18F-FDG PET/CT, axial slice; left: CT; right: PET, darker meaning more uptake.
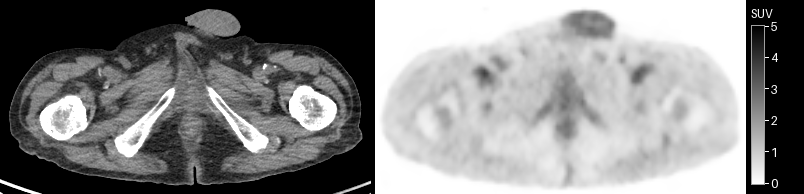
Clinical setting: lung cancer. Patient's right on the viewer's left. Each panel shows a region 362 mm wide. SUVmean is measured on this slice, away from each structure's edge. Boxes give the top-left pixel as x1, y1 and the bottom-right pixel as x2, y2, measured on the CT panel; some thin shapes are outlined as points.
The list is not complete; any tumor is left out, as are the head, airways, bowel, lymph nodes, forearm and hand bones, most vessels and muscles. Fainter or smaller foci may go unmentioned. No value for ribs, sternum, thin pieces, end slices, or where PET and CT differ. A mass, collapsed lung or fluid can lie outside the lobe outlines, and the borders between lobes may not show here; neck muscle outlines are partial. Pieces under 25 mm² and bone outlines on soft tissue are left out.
The slice passes through the pelvis.
[{"structure": "left gluteus maximus", "location": "x1=224 y1=139 x2=325 y2=172", "uptake": "SUVmean 1.2"}, {"structure": "right gluteus maximus", "location": "x1=62 y1=146 x2=165 y2=173", "uptake": "SUVmean 1.1"}, {"structure": "left iliopsoas", "location": "x1=280 y1=81 x2=294 y2=93"}, {"structure": "right iliopsoas", "location": "x1=79 y1=87 x2=91 y2=100"}, {"structure": "left inferior pubic (ischiopubic) ramus and ischium", "location": "outline 207,87 267,138 265,147 253,152 244,145 211,100", "uptake": "SUVmean 0.8"}, {"structure": "right inferior pubic (ischiopubic) ramus and ischium", "location": "outline 172,88 171,99 148,128 136,152 131,156 121,153 115,144 116,137", "uptake": "SUVmean 0.8"}, {"structure": "left femur", "location": "x1=289 y1=86 x2=336 y2=130", "uptake": "SUVmean 0.8"}, {"structure": "right femur", "location": "x1=39 y1=96 x2=86 y2=139", "uptake": "SUVmean 0.9"}]